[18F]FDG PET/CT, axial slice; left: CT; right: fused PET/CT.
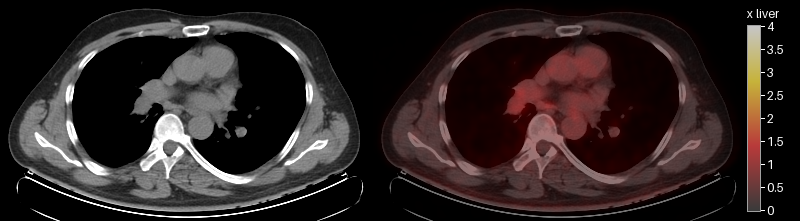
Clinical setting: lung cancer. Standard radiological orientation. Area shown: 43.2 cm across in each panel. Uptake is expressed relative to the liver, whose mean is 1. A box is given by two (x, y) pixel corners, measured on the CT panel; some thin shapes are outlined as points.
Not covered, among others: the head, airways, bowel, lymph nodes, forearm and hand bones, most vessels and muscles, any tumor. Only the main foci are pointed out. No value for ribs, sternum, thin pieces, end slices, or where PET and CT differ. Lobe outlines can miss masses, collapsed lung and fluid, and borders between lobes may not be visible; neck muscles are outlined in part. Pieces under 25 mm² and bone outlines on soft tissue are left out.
Thoracic level.
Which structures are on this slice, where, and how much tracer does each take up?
[{"structure": "left lower lobe", "location": "(196, 128)-(284, 173)", "uptake": "mean uptake 0.3 times the liver's"}, {"structure": "right lower lobe", "location": "(73, 105)-(157, 166)", "uptake": "mean uptake 0.3 times the liver's"}, {"structure": "right middle lobe", "location": "(108, 99)-(134, 106)"}, {"structure": "left upper lobe", "location": "(216, 33)-(305, 141)", "uptake": "mean uptake 0.2 times the liver's"}, {"structure": "right upper lobe", "location": "(73, 37)-(195, 106)", "uptake": "mean uptake 0.2 times the liver's"}, {"structure": "left atrium", "location": "(190, 93)-(212, 106)"}, {"structure": "aorta", "location": "(174, 53)-(202, 82) and (188, 116)-(212, 139)", "uptake": "mean uptake 0.7 times the liver's"}, {"structure": "pulmonary artery", "location": "(203, 49)-(232, 76) and (148, 92)-(165, 101) and (240, 129)-(245, 134)", "uptake": "mean uptake 0.7 times the liver's"}, {"structure": "left deep back muscles", "location": "(173, 161)-(210, 186)", "uptake": "mean uptake 0.3 times the liver's"}, {"structure": "right deep back muscles", "location": "(135, 163)-(163, 188)", "uptake": "mean uptake 0.3 times the liver's"}, {"structure": "left scapula", "location": "(286, 140)-(326, 164)"}, {"structure": "right scapula", "location": "outline (36, 133) (50, 144) (60, 149) (68, 158) (78, 161) (81, 164) (77, 165) (68, 161) (55, 148) (42, 146) (35, 136)"}, {"structure": "sternum", "location": "(183, 25)-(209, 36)"}, {"structure": "vertebrae (parts of two levels)", "location": "(156, 114)-(185, 142) and outline (160, 140) (163, 141) (161, 148) (166, 157) (158, 159) (148, 169) (143, 170) (140, 165) (141, 162) (158, 148) and (172, 147)-(182, 156) and (163, 157)-(178, 177)", "uptake": "mean uptake 0.6 times the liver's"}, {"structure": "right ribs", "location": "(79, 51)-(95, 68) and (66, 85)-(73, 103) and (66, 121)-(76, 144) and (149, 141)-(155, 151) and (86, 162)-(107, 174)"}, {"structure": "left ribs", "location": "(281, 43)-(298, 60) and (305, 84)-(312, 103) and (279, 130)-(298, 159) and outline (188, 137) (194, 149) (212, 166) (226, 174) (250, 180) (235, 183) (212, 173) (184, 146) (183, 142)"}]